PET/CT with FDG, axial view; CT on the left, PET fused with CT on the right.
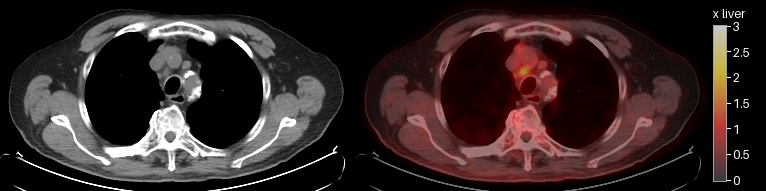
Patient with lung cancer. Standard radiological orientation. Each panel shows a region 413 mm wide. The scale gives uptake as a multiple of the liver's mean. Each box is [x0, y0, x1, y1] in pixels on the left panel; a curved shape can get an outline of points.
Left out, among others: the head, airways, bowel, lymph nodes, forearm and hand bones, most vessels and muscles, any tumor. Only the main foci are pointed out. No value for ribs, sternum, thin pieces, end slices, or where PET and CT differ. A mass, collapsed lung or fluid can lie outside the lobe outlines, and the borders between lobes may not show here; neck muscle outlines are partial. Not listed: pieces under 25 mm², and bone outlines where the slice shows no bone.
The slice passes through the chest.
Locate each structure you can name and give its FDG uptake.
Left lower lobe at [192, 128, 234, 147]. The left upper lobe is at [187, 40, 261, 140], mean uptake 0.2 times the liver's. Right upper lobe, [85, 33, 162, 145], mean uptake 0.2 times the liver's. Left deep back muscles [176, 151, 197, 165]: mean uptake 0.3 times the liver's. Right deep back muscles, [144, 150, 166, 166], mean uptake 0.5 times the liver's. The left scapula is at outline 285,117 293,119 295,121 294,124 282,127 277,136 267,146 244,158 239,166 233,165 235,160 254,152 269,142 276,135 281,120. Right scapula: outline 58,115 67,117 75,138 83,147 92,154 108,160 108,163 104,163 81,148 66,126 57,124 52,120 54,116. Sternum: [153, 21, 208, 38]. Vertebrae (parts of two levels) at [153, 106, 184, 131] and outline 159,125 168,129 163,135 168,143 176,137 175,131 179,131 181,138 197,154 192,155 181,147 161,147 143,155 141,151 146,144 157,138 and [167, 149, 175, 170]. The right ribs are at [115, 25, 136, 36] and [83, 54, 93, 77] and [79, 102, 89, 126] and [104, 147, 139, 156]. The left ribs are at [230, 37, 252, 57] and [263, 76, 269, 100] and [247, 118, 264, 141] and outline 186,128 189,134 201,144 219,150 222,155 201,154 186,138 184,134.
Focal uptake in the chest, near the midline, at [163, 67, 174, 75]: peak uptake 1.8 times the liver's mean.